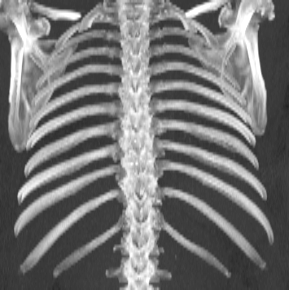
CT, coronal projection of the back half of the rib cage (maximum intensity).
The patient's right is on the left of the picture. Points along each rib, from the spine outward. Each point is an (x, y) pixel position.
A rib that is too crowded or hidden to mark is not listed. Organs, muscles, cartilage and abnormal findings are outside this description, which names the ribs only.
Right 1st rib: (104, 9) (84, 27)
Right 2nd rib: (105, 18) (64, 37)
Right 3rd rib: (105, 35) (84, 36) (64, 47)
Right 4th rib: (106, 51) (85, 53) (64, 61)
Right 5th rib: (107, 68) (85, 70) (64, 79)
Right 6th rib: (106, 88) (85, 90) (64, 99)
Right 7th rib: (106, 108) (86, 111) (65, 119)
Right 8th rib: (107, 129) (86, 133) (66, 143)
Right 9th rib: (108, 150) (87, 157) (67, 167)
Right 10th rib: (109, 169) (88, 177) (69, 188)
Right 11th rib: (110, 194) (90, 205) (70, 219)
Right 12th rib: (111, 231) (90, 246) (68, 261)
Left 1st rib: (163, 6) (184, 22)
Left 2nd rib: (163, 15) (205, 32)
Left 3rd rib: (163, 31) (184, 33) (205, 43)
Left 4th rib: (164, 48) (185, 50) (206, 60)
Left 5th rib: (164, 65) (185, 67) (206, 75)
Left 6th rib: (164, 85) (185, 85) (206, 92)
Left 7th rib: (164, 105) (185, 105) (206, 112)
Left 8th rib: (165, 125) (186, 126) (207, 133)
Left 9th rib: (166, 144) (187, 149) (208, 158)
Left 10th rib: (167, 164) (188, 170) (210, 179)
Left 11th rib: (169, 191) (190, 198) (211, 213)
Left 12th rib: (170, 229) (190, 245) (210, 258)